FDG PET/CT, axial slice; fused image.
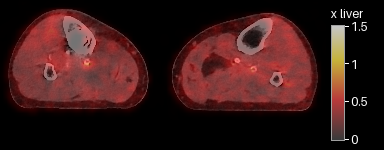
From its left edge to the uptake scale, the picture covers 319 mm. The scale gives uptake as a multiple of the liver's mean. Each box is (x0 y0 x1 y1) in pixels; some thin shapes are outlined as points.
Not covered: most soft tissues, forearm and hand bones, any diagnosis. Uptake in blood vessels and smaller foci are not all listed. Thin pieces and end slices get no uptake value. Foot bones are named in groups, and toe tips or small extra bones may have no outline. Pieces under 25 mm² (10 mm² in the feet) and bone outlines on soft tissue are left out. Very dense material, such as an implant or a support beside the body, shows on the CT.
The slice passes through the lower legs.
Left fibula: (270 71 283 85). The right fibula is at (44 63 55 79). The left tibia is at (238 17 272 54), about 0.1 x liver. Right tibia, (63 15 95 54), about 0.1 x liver.